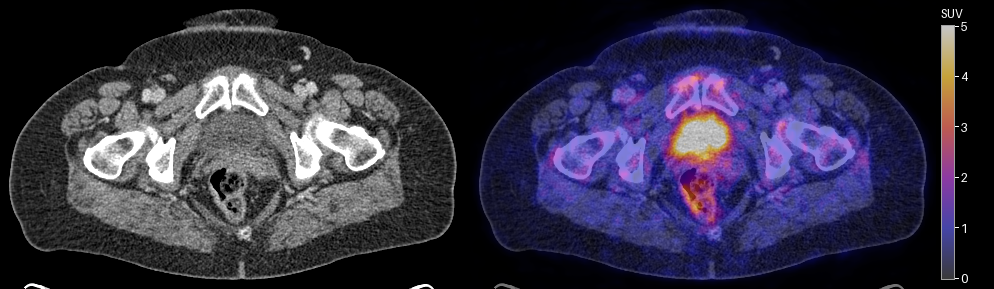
18F-FDG PET/CT, transverse slice; CT on the left, PET fused with CT on the right.
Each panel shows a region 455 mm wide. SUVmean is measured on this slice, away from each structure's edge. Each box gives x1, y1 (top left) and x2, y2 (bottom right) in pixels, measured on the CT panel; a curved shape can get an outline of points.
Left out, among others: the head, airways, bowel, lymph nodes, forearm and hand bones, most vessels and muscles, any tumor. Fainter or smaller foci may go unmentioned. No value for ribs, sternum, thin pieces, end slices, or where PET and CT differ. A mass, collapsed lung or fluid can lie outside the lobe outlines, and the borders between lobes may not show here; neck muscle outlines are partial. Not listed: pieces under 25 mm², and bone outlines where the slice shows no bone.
Pelvis.
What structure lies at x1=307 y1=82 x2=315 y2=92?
Left femoral artery.
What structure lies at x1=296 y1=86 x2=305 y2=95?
Left femoral vein.
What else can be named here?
Right femoral vein: x1=153 y1=90 x2=163 y2=99
Right femoral artery: x1=142 y1=90 x2=151 y2=99
Right gluteus maximus: x1=73 y1=177 x2=212 y2=250; SUVmean 0.8
Right iliopsoas: x1=115 y1=102 x2=138 y2=125; SUVmean 0.8
Left iliopsoas: x1=321 y1=91 x2=349 y2=119; SUVmean 0.9
Right acetabulum and ischium: x1=147 y1=138 x2=173 y2=183; SUVmean 1.2
Urinary bladder: x1=206 y1=113 x2=260 y2=144; peak above SUV 5, the top of the scale
Left pubic bone: x1=231 y1=73 x2=267 y2=115; SUVmean 1.8
Left gluteus maximus: x1=269 y1=165 x2=399 y2=249; SUVmean 0.8
Right pubic bone: x1=194 y1=76 x2=229 y2=117; SUVmean 1.8
Left acetabulum and ischium: x1=291 y1=132 x2=321 y2=178; SUVmean 1.3
Left femur: x1=305 y1=116 x2=383 y2=170; SUVmean 1.2
Coccyx or lowest sacrum: x1=239 y1=228 x2=250 y2=238
Right femur: x1=84 y1=127 x2=160 y2=178; SUVmean 1.2
On PET there is increased uptake at x1=204 y1=115 x2=256 y2=157, in or next to the urinary bladder (peak above SUV 5, the top of the scale).